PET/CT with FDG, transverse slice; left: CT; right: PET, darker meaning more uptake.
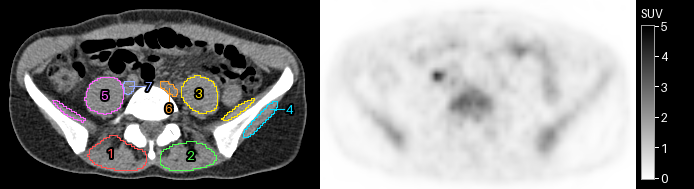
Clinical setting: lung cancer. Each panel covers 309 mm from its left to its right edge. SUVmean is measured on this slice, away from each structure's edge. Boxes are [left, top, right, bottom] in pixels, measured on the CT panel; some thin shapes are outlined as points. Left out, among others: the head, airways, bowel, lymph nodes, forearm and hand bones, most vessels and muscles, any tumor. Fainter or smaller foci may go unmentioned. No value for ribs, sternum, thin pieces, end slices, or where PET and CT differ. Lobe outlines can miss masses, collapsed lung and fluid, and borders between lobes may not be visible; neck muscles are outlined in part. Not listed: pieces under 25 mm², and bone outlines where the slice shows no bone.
Level of the iliac crests.
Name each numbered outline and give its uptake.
1: right deep back muscles, SUVmean 0.5
2: left deep back muscles, SUVmean 0.5
3: left psoas and iliacus, SUVmean 0.5
4: left gluteus medius
5: right psoas and iliacus, SUVmean 0.5
6: left iliac vein
7: right iliac vein
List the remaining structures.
Left iliac artery: [177, 83, 182, 90]
Right iliac artery: [127, 74, 136, 80]
Right gluteus medius: [44, 114, 60, 131]
Left ilium: outline 285,67 292,70 292,86 247,123 229,158 222,155 213,131 237,119 263,99 279,81; SUVmean 1.5
Right ilium: outline 26,73 56,110 86,130 86,144 80,153 73,152 61,126 29,95 22,78; SUVmean 1.5
Vertebra: [125, 87, 177, 119] and [127, 130, 144, 147] and [158, 130, 174, 145] and [148, 145, 152, 156]; SUVmean 2.3